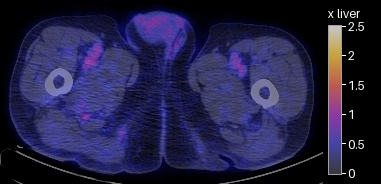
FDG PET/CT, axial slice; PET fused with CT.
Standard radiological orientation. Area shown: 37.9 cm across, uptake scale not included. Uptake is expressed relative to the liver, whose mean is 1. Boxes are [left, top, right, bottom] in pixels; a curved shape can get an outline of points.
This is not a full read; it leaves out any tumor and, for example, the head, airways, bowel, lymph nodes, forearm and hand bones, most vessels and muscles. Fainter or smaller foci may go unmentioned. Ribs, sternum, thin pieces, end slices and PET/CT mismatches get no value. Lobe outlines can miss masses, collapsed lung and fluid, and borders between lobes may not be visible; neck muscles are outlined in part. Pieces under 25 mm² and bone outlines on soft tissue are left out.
Level of the upper thighs, below the pelvic bones.
[{"structure": "left gluteus maximus", "location": "[236, 121, 281, 155]", "uptake": "mean uptake 0.3 times the liver's"}, {"structure": "right gluteus maximus", "location": "[38, 112, 118, 159]", "uptake": "mean uptake 0.3 times the liver's"}, {"structure": "left femur", "location": "[251, 79, 278, 107]", "uptake": "mean uptake 0.2 times the liver's"}, {"structure": "right femur", "location": "[45, 68, 72, 95]", "uptake": "mean uptake 0.3 times the liver's"}]